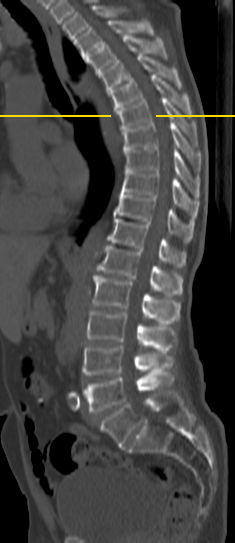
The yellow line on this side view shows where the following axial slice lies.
The line runs through the body of T7.
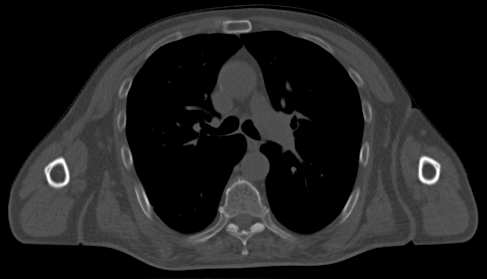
CT, axial slice, bone window.
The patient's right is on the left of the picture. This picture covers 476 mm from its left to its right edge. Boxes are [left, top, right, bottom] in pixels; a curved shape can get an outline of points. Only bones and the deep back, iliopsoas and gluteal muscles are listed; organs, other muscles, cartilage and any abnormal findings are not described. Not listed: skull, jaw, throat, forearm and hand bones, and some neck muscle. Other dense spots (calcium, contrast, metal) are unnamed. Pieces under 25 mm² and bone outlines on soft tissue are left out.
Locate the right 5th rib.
At [118, 112, 126, 131].
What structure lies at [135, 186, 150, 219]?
Right 7th rib.
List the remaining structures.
Right 8th rib: outline 221,214 227,221 219,231 202,241 188,241 188,238 213,227 218,222
Right 6th rib: [122, 146, 132, 169]
Sternum: [222, 20, 251, 32]
Left 8th rib: [263, 210, 292, 239]
Right deep back muscles: [205, 237, 238, 253]
Right humerus: [44, 157, 69, 188]
Left humerus: [418, 155, 440, 185]
Left 5th rib: [362, 101, 371, 122]
T7 vertebra: [222, 178, 263, 217] and [227, 226, 263, 243]
Part of T6: [242, 247, 246, 254]
Left 6th rib: [359, 143, 368, 166]
Left deep back muscles: [250, 235, 286, 253]
Right 4th rib: [119, 78, 130, 97]
Part of T8: [250, 223, 263, 228] and [227, 223, 237, 228]
Right 3rd rib: [145, 33, 179, 57]
Left 4th rib: [349, 69, 361, 86]
Left 3rd rib: [304, 35, 332, 52]
Left 7th rib: [339, 189, 358, 223]